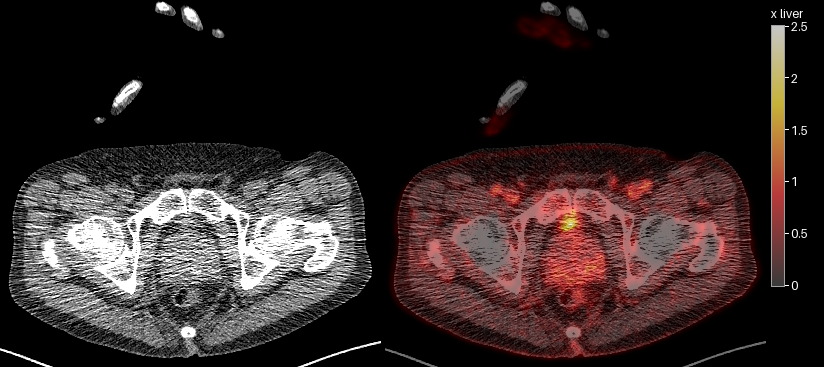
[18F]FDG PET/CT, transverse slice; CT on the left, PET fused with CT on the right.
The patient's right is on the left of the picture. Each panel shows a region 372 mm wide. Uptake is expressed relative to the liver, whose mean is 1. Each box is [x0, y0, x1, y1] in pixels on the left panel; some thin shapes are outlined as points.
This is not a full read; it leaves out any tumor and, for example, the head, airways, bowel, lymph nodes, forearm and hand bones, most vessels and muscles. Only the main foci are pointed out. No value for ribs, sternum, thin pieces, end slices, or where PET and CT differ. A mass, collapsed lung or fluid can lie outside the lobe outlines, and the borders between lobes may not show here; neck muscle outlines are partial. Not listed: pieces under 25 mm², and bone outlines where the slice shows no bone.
Pelvis.
| Structure | Location | Uptake |
|---|---|---|
| left femoral artery | [258, 181, 267, 190] | - |
| right femoral artery | [105, 184, 116, 194] | - |
| left femoral vein | [242, 182, 258, 197] | - |
| right femoral vein | [117, 187, 133, 201] | - |
| left gluteus maximus | outline 341,265 346,267 343,280 324,297 229,340 211,341 208,338 208,330 222,316 248,302 266,298 293,282 317,278 | mean uptake 0.3 times the liver's |
| right gluteus maximus | outline 33,269 54,281 90,293 111,306 146,315 164,330 166,341 163,345 151,345 48,305 28,286 28,273 | mean uptake 0.3 times the liver's |
| right gluteus medius | [27, 232, 50, 269] | - |
| left iliopsoas | [268, 184, 306, 215] | mean uptake 0.3 times the liver's |
| right iliopsoas | [77, 187, 110, 209] | mean uptake 0.3 times the liver's |
| left acetabulum, ischium and pubic bone | outline 197,188 214,192 226,203 246,213 249,217 244,236 246,241 254,241 278,261 253,287 244,289 241,286 235,220 230,215 222,220 211,220 188,208 188,197 | mean uptake 0.4 times the liver's |
| right acetabulum, ischium and pubic bone | outline 175,188 184,195 184,211 161,224 147,219 141,223 135,288 131,294 125,292 95,267 132,245 133,237 127,226 130,216 165,191 | mean uptake 0.5 times the liver's |
| coccyx or lowest sacrum | [181, 327, 194, 337] | - |
| left femur | [253, 214, 338, 271] | mean uptake 0.2 times the liver's |
| right femur | [42, 216, 124, 271] | mean uptake 0.1 times the liver's |